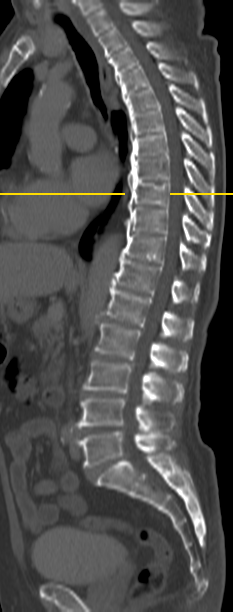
Sagittal CT along the spine; the yellow line, broken over the vertebra, marks the level of the next picture.
The slice is at T9.
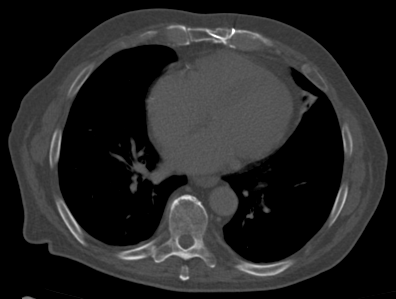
Axial CT, bone window.
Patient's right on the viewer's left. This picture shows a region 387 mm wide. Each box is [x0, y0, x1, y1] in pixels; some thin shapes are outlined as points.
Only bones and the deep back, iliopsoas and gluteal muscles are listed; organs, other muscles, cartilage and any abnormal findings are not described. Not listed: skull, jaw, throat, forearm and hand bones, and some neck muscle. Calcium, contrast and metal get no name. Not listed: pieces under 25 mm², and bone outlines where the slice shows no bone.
[{"structure": "part of T8", "location": "[180, 265, 188, 279]"}, {"structure": "T9 vertebra", "location": "[152, 194, 216, 267]"}, {"structure": "left 6th rib", "location": "[310, 74, 326, 91]"}, {"structure": "left 7th rib", "location": "[343, 125, 351, 156]"}, {"structure": "left 8th rib", "location": "[329, 185, 346, 227]"}, {"structure": "left 9th rib", "location": "[235, 260, 291, 275]"}, {"structure": "right 6th rib", "location": "[67, 65, 92, 96]"}, {"structure": "right 7th rib", "location": "[50, 129, 60, 167]"}, {"structure": "right 8th rib", "location": "outline 58,200 62,200 79,226 86,245 78,241 70,232 58,210 56,204"}, {"structure": "right 9th rib", "location": "[118, 239, 158, 259]"}, {"structure": "sternum", "location": "[188, 28, 224, 43]"}, {"structure": "left deep back muscles", "location": "[190, 262, 234, 281]"}, {"structure": "right deep back muscles", "location": "[136, 259, 179, 276]"}]